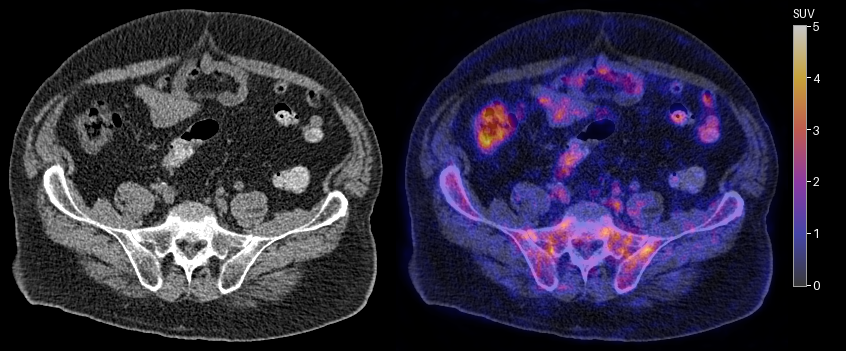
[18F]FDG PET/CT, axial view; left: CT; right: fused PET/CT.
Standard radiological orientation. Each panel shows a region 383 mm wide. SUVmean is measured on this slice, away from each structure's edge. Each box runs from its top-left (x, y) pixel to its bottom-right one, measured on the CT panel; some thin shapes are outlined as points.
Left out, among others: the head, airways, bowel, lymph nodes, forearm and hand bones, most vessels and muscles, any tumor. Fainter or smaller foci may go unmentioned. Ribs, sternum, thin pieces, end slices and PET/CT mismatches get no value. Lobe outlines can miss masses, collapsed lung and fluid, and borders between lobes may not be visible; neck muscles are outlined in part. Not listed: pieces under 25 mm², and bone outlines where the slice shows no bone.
The slice passes through the pelvis.
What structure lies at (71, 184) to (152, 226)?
Right iliopsoas, SUVmean 0.8.
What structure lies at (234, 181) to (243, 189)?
Left iliac artery.
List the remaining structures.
Right deep back muscles: (162, 267) to (183, 299); SUVmean 1.1
Left gluteus maximus: (242, 269) to (301, 300); SUVmean 0.6
Right iliac vein: (162, 192) to (173, 203)
Left iliac vein: (216, 198) to (227, 209)
Sacrum: (133, 213) to (250, 282); SUVmean 2.1
Right iliac artery: (154, 183) to (167, 192)
Left gluteus medius: (253, 220) to (344, 274); SUVmean 0.9
Right ilium: outline (54, 164) (63, 167) (67, 188) (82, 212) (111, 227) (132, 230) (133, 239) (152, 253) (161, 273) (161, 283) (155, 291) (142, 285) (115, 235) (100, 226) (74, 219) (51, 202) (44, 186) (44, 175); SUVmean 1.8
Left ilium: outline (333, 190) (340, 190) (346, 198) (344, 215) (327, 225) (291, 232) (274, 240) (258, 253) (237, 288) (227, 292) (219, 289) (222, 266) (250, 243) (251, 236) (277, 235) (309, 223); SUVmean 1.9
Right gluteus medius: outline (41, 203) (52, 207) (70, 223) (86, 227) (116, 244) (126, 253) (127, 265) (116, 268) (92, 254) (51, 239) (42, 226); SUVmean 0.7
Left deep back muscles: (194, 269) to (215, 299); SUVmean 0.8
Right gluteus maximus: (77, 258) to (136, 296); SUVmean 0.7
Left iliopsoas: (231, 192) to (323, 234); SUVmean 1.0